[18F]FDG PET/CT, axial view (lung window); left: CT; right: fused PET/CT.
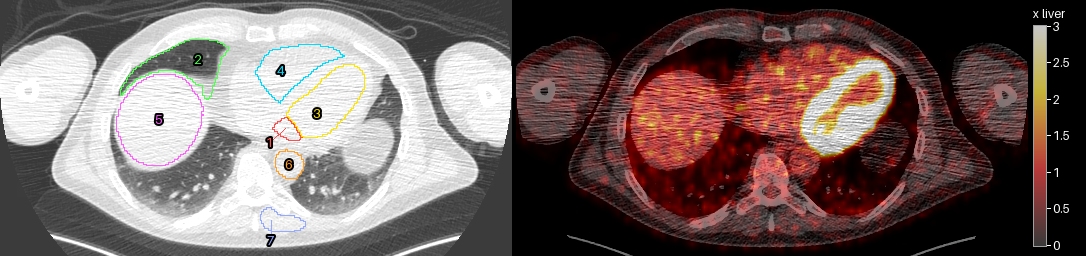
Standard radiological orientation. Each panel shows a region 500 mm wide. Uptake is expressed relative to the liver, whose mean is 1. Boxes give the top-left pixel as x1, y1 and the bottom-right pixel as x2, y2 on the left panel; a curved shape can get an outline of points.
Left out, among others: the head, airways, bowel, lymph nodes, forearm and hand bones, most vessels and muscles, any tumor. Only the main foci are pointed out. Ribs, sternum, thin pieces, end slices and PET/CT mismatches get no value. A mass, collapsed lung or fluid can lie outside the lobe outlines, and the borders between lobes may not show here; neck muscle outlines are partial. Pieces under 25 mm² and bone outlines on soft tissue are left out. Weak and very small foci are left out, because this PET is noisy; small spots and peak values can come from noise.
Lower chest and upper abdomen.
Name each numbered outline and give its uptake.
1: left atrium, mean uptake 2.6 times the liver's
2: right middle lobe, mean uptake 0.2 times the liver's
3: left ventricle, mean uptake 2.8 times the liver's
4: right ventricle, mean uptake 1.1 times the liver's
5: liver, here 1.1 times the whole liver's mean
6: aorta, mean uptake 0.8 times the liver's
7: left deep back muscles, mean uptake 0.3 times the liver's
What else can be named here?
Left lower lobe: x1=290 y1=126 x2=400 y2=214; mean uptake 0.3 times the liver's
Right lower lobe: x1=110 y1=117 x2=249 y2=217; mean uptake 0.5 times the liver's
Left upper lobe: x1=362 y1=74 x2=403 y2=125; mean uptake 0.2 times the liver's
Myocardium: outline 343,57 356,57 367,64 373,75 370,99 344,136 328,145 309,145 304,138 330,134 354,108 365,89 363,70 354,63 335,66 313,88 292,102 285,113 281,101 318,67; over 3 x liver, where the scale ends
Right atrium: x1=229 y1=67 x2=280 y2=129; mean uptake 1.0 times the liver's
Right deep back muscles: x1=209 y1=207 x2=251 y2=231; mean uptake 0.2 times the liver's
Left humerus: x1=478 y1=84 x2=500 y2=106; mean uptake 0.2 times the liver's
Right humerus: x1=15 y1=80 x2=39 y2=102; mean uptake 0.1 times the liver's
Sternum: x1=246 y1=27 x2=275 y2=41
Vertebrae (parts of two levels): x1=220 y1=154 x2=290 y2=214 and x1=252 y1=217 x2=257 y2=230; mean uptake 0.8 times the liver's
Right ribs: x1=152 y1=35 x2=170 y2=51 and x1=114 y1=63 x2=130 y2=88 and x1=101 y1=114 x2=110 y2=139 and x1=109 y1=171 x2=131 y2=203 and x1=174 y1=206 x2=211 y2=226
Left ribs: x1=354 y1=43 x2=385 y2=63 and x1=400 y1=87 x2=411 y2=113 and x1=398 y1=130 x2=408 y2=159 and x1=346 y1=183 x2=388 y2=220 and x1=280 y1=190 x2=310 y2=216